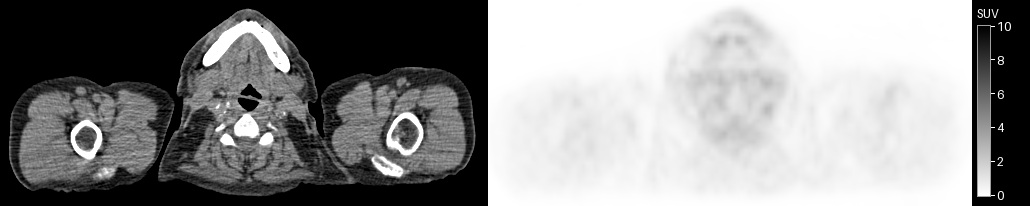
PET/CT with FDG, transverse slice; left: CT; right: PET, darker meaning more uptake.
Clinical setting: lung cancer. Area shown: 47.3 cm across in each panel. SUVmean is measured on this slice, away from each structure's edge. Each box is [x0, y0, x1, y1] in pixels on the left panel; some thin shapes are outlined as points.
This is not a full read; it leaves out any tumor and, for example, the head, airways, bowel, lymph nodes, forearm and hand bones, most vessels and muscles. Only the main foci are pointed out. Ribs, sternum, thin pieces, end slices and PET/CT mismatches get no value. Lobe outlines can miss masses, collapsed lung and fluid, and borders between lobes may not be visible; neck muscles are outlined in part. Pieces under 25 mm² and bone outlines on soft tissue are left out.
Level of the middle cervical spine.
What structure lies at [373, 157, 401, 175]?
Left scapula, SUVmean about 0.7.
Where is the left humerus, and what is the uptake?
At [387, 112, 422, 154]; SUVmean about 0.8.
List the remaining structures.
Cervical vertebrae (parts of two levels): [234, 115, 258, 136] and [216, 124, 224, 129] and [220, 133, 233, 143] and [260, 133, 272, 143]; SUVmean about 2.2
Left deep back muscles (part): [256, 153, 265, 166]
Right humerus: [71, 119, 101, 158]; SUVmean about 0.9